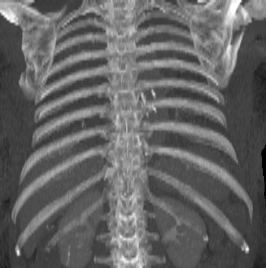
Thick-slab coronal CT projection of the posterior ribs.
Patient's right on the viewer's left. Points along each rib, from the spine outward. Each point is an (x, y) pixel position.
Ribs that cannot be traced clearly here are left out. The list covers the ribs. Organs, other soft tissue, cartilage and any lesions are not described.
Right 1st rib: (91, 5)
Right 2nd rib: (70, 17)
Right 3rd rib: (91, 23) (71, 27)
Right 4th rib: (92, 38) (72, 43)
Right 5th rib: (93, 54) (72, 60) (52, 70)
Right 6th rib: (93, 72) (73, 78) (53, 87)
Right 7th rib: (95, 90) (74, 95) (54, 106)
Right 8th rib: (96, 109) (76, 114) (56, 125)
Right 9th rib: (98, 131) (77, 138) (56, 148)
Right 10th rib: (98, 150) (77, 158) (56, 172)
Right 11th rib: (97, 175) (76, 191) (56, 205)
Right 12th rib: (97, 203) (77, 221) (57, 237)
Left 2nd rib: (149, 7) (170, 5)
Left 3rd rib: (150, 16) (171, 18)
Left 4th rib: (150, 30) (171, 29) (191, 38)
Left 5th rib: (151, 48) (172, 46) (193, 51)
Left 6th rib: (151, 64) (172, 64) (193, 68)
Left 7th rib: (152, 83) (173, 82) (194, 87)
Left 8th rib: (154, 104) (175, 103) (196, 107)
Left 9th rib: (156, 126) (177, 127) (198, 134)
Left 10th rib: (156, 149) (177, 153) (198, 162)
Left 11th rib: (156, 173) (176, 183) (197, 197)
Left 12th rib: (155, 199) (177, 213) (198, 229)